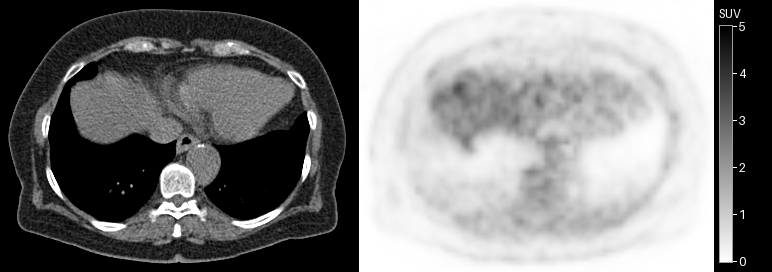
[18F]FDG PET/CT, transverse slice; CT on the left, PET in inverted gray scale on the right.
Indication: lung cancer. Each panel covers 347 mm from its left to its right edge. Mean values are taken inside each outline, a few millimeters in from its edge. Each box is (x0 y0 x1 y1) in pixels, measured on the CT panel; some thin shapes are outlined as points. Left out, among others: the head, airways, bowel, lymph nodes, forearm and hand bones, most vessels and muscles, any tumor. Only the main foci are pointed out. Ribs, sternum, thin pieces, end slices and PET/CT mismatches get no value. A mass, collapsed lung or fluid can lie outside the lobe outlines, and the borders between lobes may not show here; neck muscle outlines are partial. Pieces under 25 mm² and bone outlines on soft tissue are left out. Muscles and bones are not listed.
Level of the lung bases and upper abdomen.
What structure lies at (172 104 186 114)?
Right atrium.
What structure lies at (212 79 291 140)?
Myocardium, SUVmean about 1.2.
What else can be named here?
Liver: (70 71 160 144); SUVmean about 2.2
Left lower lobe: (204 130 307 218); SUVmean about 0.4
Right middle lobe: (67 64 94 83)
Left upper lobe: (292 113 308 135)
Right ventricle: (180 65 267 109); SUVmean about 1.6
Aorta: (186 144 220 181); SUVmean about 1.3
Right lower lobe: (49 84 174 221); SUVmean about 0.6
Left ventricle: (249 87 285 107)
Inferior vena cava: (149 118 182 143); SUVmean about 1.8